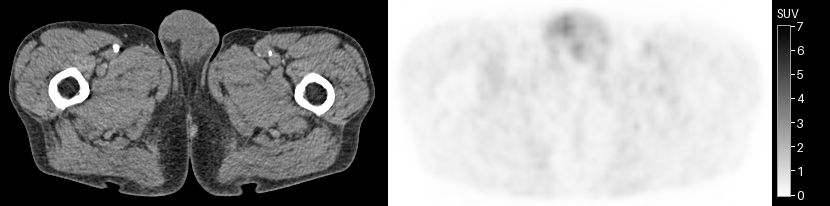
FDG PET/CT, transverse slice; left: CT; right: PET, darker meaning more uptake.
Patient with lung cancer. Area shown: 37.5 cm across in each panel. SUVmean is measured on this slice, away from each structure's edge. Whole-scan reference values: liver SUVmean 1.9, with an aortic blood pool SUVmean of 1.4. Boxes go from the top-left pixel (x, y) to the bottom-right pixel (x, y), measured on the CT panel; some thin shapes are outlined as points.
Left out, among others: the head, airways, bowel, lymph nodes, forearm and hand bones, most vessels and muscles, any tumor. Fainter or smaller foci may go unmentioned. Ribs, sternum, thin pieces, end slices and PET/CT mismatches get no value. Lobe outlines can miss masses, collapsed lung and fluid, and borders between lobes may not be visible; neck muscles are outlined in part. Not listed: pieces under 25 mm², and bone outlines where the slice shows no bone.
Level of the upper thighs, below the pelvic bones.
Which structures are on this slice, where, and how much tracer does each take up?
Left gluteus maximus, (229, 129) to (336, 176), SUVmean 0.5. Right gluteus maximus, (51, 126) to (156, 177), SUVmean 0.5. Left femur, (295, 73) to (334, 114), SUVmean 0.4. The right femur is at (48, 67) to (88, 108), SUVmean 0.3.